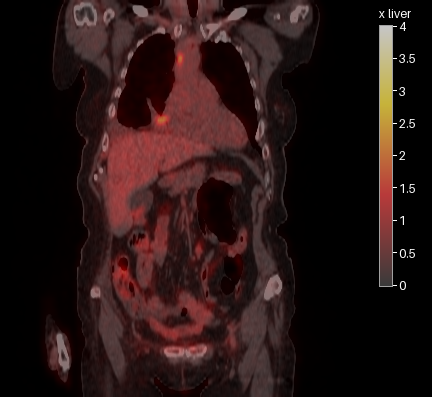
FDG PET/CT, coronal view; fused image.
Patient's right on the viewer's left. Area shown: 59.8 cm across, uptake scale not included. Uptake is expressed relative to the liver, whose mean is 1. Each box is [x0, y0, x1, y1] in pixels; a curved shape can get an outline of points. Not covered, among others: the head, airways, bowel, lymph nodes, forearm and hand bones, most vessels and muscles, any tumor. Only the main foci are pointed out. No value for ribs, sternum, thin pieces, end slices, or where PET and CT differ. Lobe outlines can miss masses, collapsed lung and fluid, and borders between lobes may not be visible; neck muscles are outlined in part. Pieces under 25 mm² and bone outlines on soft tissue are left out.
The plane lies in the front part of the trunk.
Outlined structures:
Gallbladder: [130, 188, 153, 215]; mean uptake 0.5 times the liver's
Liver: [104, 131, 212, 237]; mean uptake on this slice 0.9 times the whole liver's mean
Left lower lobe: [250, 134, 254, 143]
Right middle lobe: [119, 91, 148, 124]; mean uptake 0.3 times the liver's
Left upper lobe: [201, 41, 257, 137]; mean uptake 0.2 times the liver's
Right upper lobe: [126, 38, 172, 112]; mean uptake 0.3 times the liver's
Pancreas: [168, 166, 204, 193]; mean uptake 0.5 times the liver's
Stomach: [171, 175, 176, 180]
Left thyroid lobe: [197, 0, 204, 18]
Right thyroid lobe: [179, 0, 190, 21]
Myocardium: outline 214,106 221,106 222,109 227,109 228,113 234,113 239,121 242,122 246,131 246,140 243,146 224,146 223,143 213,137 209,130 206,130 202,116 206,109 213,109; mean uptake 0.6 times the liver's
Right atrium: [163, 94, 188, 133]; mean uptake 0.7 times the liver's
Left ventricle: [214, 113, 242, 143]; mean uptake 0.6 times the liver's
Right ventricle: [180, 116, 223, 146]; mean uptake 0.6 times the liver's
Aorta: [175, 50, 200, 112]; mean uptake 0.7 times the liver's
Left femoral artery: [228, 328, 235, 346]
Main pulmonary artery: [198, 78, 217, 108]; mean uptake 0.7 times the liver's
Left iliopsoas: [241, 291, 262, 343]; mean uptake 0.2 times the liver's
Right iliopsoas: [114, 322, 120, 330]
Left ilium: [264, 275, 282, 299]; mean uptake 0.3 times the liver's
Left pubic bone: [186, 347, 205, 358]; mean uptake 0.7 times the liver's
Right pubic bone near the pubic tubercle: [164, 347, 183, 358]; mean uptake 0.7 times the liver's
Right ilium: [91, 288, 99, 296]
Left clavicle: [201, 25, 218, 37] and [230, 9, 245, 18]
Right clavicle: [134, 6, 146, 18] and [174, 25, 181, 37]
Left humerus: [291, 6, 307, 21]
Right humerus: [74, 3, 96, 27]; mean uptake 0.2 times the liver's
Right scapula: [104, 9, 113, 21]
Right ribs: [154, 28, 164, 33] and [137, 41, 142, 46] and [128, 53, 132, 58] and [121, 69, 126, 77] and [115, 88, 120, 96] and [109, 103, 114, 118] and [102, 134, 107, 149]
Left ribs: [218, 31, 229, 43] and [236, 47, 241, 55] and [244, 63, 249, 71] and [250, 78, 254, 90] and [255, 100, 259, 112] and [255, 122, 263, 140] and [262, 144, 268, 158]
There is a focus of increased uptake in the chest, right of the midline, next to the right atrium (peak uptake 2.1 times the liver's mean), at [157, 116, 163, 124]. Focal uptake in the chest, right of the midline, next to the aorta, at [177, 53, 181, 58]: peak uptake 2.0 times the liver's mean.